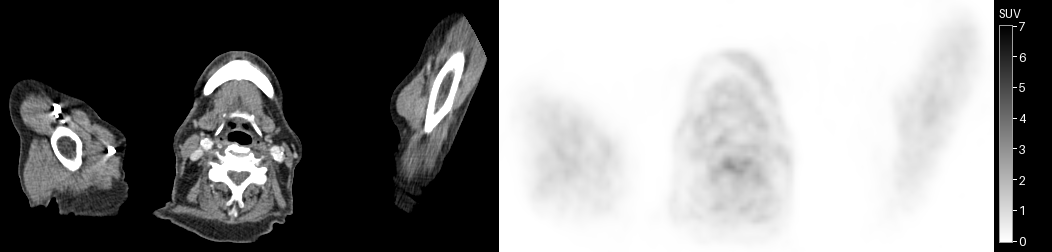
FDG PET/CT, transverse slice; left: CT; right: PET, darker meaning more uptake.
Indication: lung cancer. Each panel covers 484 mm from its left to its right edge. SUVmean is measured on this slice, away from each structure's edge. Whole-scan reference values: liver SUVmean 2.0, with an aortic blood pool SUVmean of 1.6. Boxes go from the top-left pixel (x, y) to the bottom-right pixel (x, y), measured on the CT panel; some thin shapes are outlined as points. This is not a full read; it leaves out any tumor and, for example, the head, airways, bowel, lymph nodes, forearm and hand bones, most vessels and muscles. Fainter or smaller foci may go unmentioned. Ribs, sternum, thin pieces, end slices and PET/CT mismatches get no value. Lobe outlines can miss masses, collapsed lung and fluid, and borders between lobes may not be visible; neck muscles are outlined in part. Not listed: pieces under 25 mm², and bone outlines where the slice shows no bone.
Level of the middle cervical spine.
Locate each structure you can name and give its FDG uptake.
Left humerus, (425, 50) to (464, 133), SUVmean about 0.9. Right humerus (51, 126) to (81, 171): SUVmean about 1.2. Cervical vertebrae (parts of two levels) (230, 144) to (249, 151) and outline (229, 146) (228, 151) (233, 157) (245, 158) (252, 154) (256, 160) (260, 158) (254, 167) (266, 169) (262, 183) (252, 180) (246, 184) (240, 195) (243, 205) (239, 205) (237, 199) (229, 203) (233, 194) (229, 184) (209, 176) (213, 168) (210, 163) (223, 164) (224, 160) (218, 154) (225, 157): SUVmean about 2.3.